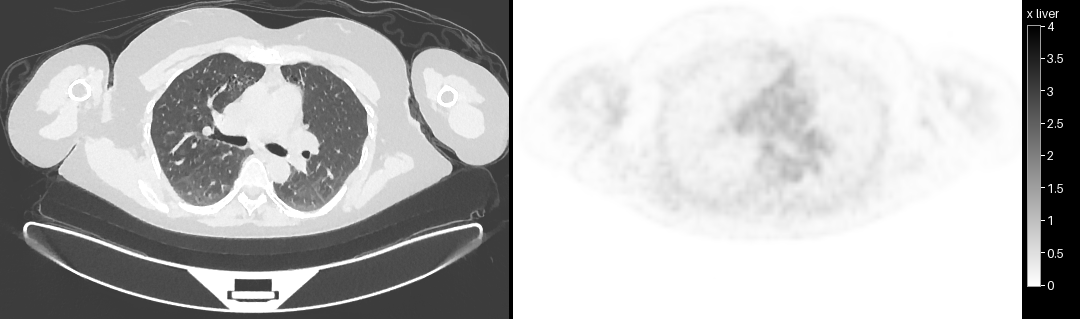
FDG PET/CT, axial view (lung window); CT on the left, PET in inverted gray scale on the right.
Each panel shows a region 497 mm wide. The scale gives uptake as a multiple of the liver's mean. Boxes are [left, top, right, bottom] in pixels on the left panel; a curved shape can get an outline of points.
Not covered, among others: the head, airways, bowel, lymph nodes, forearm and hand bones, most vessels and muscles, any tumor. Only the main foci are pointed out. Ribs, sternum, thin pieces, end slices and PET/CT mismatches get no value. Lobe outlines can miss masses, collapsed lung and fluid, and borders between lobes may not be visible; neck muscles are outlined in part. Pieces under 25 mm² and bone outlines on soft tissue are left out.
Thoracic level.
The lower lobe of the left lung is at [273, 167, 329, 210], about 0.3 x liver. The lower lobe of the right lung is at [170, 147, 252, 206], about 0.3 x liver. The upper lobe of the left lung is at [282, 61, 367, 199], about 0.2 x liver. Upper lobe of the right lung [150, 52, 265, 183]: about 0.2 x liver. Aorta [242, 85, 271, 113] and [267, 157, 289, 183]: about 0.9 x liver. Pulmonary artery [243, 88, 299, 161]: about 0.9 x liver. The left paraspinal muscles are at [255, 205, 282, 222], about 0.3 x liver. The right paraspinal muscles are at [221, 203, 245, 219], about 0.3 x liver. Left humerus [438, 85, 458, 106]: about 0.1 x liver. The right humerus is at [67, 79, 89, 100], about 0.1 x liver. Right scapula at [140, 182, 168, 212]. Sternum at [248, 46, 282, 63]. Vertebrae (parts of two levels): [238, 159, 268, 187] and [239, 193, 246, 198] and [258, 194, 265, 199] and [239, 197, 265, 215]. Right ribs at [166, 71, 180, 87] and [146, 100, 154, 113] and [144, 123, 150, 142] and [152, 156, 160, 179] and outline 236,183 239,186 238,192 216,212 192,212 180,205 180,203 189,206 213,205 228,195. Left ribs: [345, 79, 354, 91] and [365, 105, 373, 116] and [368, 125, 373, 138] and [358, 148, 367, 170] and outline 269,185 283,203 303,213 322,208 342,188 345,190 327,212 301,218 279,209 266,192.